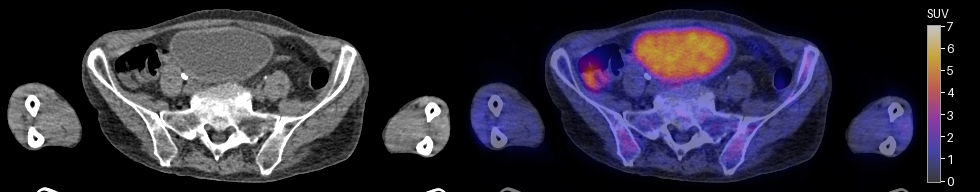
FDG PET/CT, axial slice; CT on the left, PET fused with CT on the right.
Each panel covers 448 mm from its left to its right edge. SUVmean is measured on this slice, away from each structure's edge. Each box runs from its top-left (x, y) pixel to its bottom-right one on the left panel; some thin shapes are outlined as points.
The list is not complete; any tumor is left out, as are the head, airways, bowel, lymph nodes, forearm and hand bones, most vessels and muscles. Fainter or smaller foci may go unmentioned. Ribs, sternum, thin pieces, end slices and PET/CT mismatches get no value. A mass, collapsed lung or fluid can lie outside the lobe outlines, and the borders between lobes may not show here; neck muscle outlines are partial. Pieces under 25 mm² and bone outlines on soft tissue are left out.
Pelvis.
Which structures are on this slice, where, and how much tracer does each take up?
| Structure | Location | Uptake |
|---|---|---|
| urinary bladder | (170, 22) to (271, 76) | peak SUV 6.0 in this picture |
| left iliac artery | (264, 74) to (273, 82) | - |
| right iliac artery | (182, 71) to (192, 79) | - |
| left iliac vein | (251, 89) to (264, 101) | - |
| right iliac vein | (184, 82) to (195, 93) | - |
| left deep back muscles | (221, 151) to (252, 171) | SUVmean 0.8 |
| right deep back muscles | (178, 145) to (210, 168) | SUVmean 0.8 |
| left gluteus maximus | (284, 149) to (310, 165) | - |
| left gluteus medius | outline (355, 77) (360, 79) (360, 93) (340, 121) (326, 135) (288, 153) (288, 143) (298, 129) (313, 115) (334, 103) | SUVmean 0.9 |
| right gluteus medius | outline (98, 82) (143, 122) (149, 132) (150, 144) (142, 142) (119, 118) (99, 91) | SUVmean 0.8 |
| left iliacus | outline (333, 68) (331, 88) (317, 104) (297, 113) (285, 113) (282, 110) (284, 103) (290, 100) (312, 97) (325, 84) | SUVmean 0.8 |
| left psoas | (264, 72) to (290, 99) | SUVmean 0.8 |
| right psoas | (159, 65) to (181, 94) | SUVmean 1.1 |
| right iliacus | (121, 89) to (163, 108) | - |
| left ilium | outline (344, 45) (354, 48) (355, 56) (343, 87) (290, 132) (280, 161) (267, 175) (262, 175) (256, 156) (265, 140) (278, 127) (281, 117) (304, 114) (330, 91) | SUVmean 1.8 |
| right ilium | outline (94, 48) (103, 51) (115, 87) (134, 103) (158, 115) (177, 148) (169, 165) (162, 165) (154, 155) (153, 139) (141, 115) (91, 70) (88, 55) | SUVmean 1.6 |
| sacrum | (161, 94) to (280, 159) | SUVmean 1.4 |
There is also increased uptake at (122, 68) to (130, 84) (peak SUV 5.0 in this picture), outside the named organs.